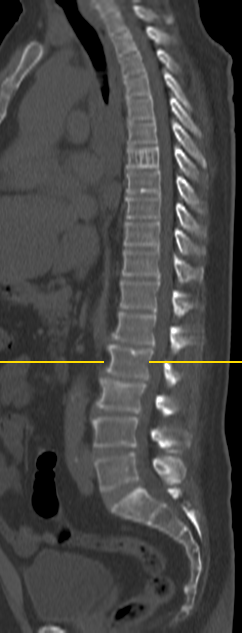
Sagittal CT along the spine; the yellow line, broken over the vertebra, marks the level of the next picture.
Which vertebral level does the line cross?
The line runs through the body of L2.
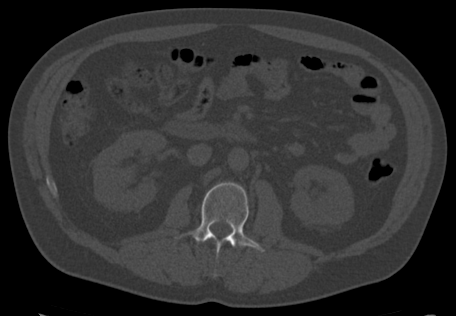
CT, axial slice, bone window.
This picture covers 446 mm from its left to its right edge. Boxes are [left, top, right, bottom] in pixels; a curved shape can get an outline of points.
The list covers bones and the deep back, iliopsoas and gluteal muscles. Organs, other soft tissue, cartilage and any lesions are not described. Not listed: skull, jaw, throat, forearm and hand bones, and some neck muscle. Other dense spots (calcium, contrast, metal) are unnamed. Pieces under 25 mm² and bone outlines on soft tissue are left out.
The L2 vertebra is at outline 220,182 235,182 244,189 249,212 241,231 261,249 238,243 233,245 229,240 223,240 217,252 217,241 213,237 205,240 196,240 190,234 176,237 199,228 203,199. Right 11th rib: [46, 176, 56, 195]. Left deep back muscles at [222, 247, 309, 289]. The right deep back muscles are at [123, 241, 212, 283]. The left psoas is at [251, 182, 279, 235]. Right psoas at [168, 189, 190, 226].